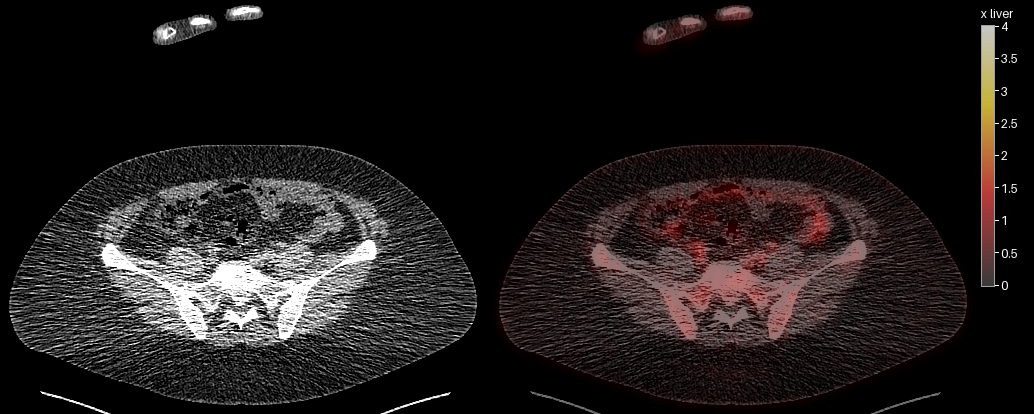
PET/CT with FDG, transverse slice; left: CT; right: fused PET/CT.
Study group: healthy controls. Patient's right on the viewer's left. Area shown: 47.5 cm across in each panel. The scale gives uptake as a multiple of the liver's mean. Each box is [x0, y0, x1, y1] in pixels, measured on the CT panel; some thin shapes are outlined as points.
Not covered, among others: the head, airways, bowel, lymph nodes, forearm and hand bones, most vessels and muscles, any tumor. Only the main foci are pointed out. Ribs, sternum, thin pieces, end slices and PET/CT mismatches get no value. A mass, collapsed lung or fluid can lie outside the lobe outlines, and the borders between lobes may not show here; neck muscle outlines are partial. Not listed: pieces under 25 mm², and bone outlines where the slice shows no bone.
The slice passes through the pelvis.
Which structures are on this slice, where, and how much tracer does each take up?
The left iliac artery is at [262, 249, 275, 260]. Right iliac artery: [205, 243, 218, 251]. The left iliac vein is at [250, 254, 266, 266]. The right common iliac vein is at [205, 252, 217, 263]. Left paraspinal muscles [245, 320, 273, 343]: about 0.2 x liver. The right paraspinal muscles are at [208, 321, 237, 345], about 0.2 x liver. The left gluteus maximus is at [301, 300, 347, 328], about 0.2 x liver. The right gluteus maximus is at [136, 307, 183, 333]. Left gluteus medius [307, 261, 369, 308]: about 0.2 x liver. The right gluteus medius is at [108, 271, 177, 313], about 0.2 x liver. The left iliopsoas muscle is at [273, 244, 358, 277], about 0.3 x liver. Right iliopsoas muscle, [133, 247, 201, 283], about 0.2 x liver. Left iliac bone, outline 365,240 374,241 375,256 336,268 314,283 307,291 301,314 289,337 279,337 281,306 293,293 294,284 340,263, about 0.6 x liver. Right iliac bone outline 107,243 112,243 124,257 157,277 176,286 184,284 190,317 193,317 195,306 206,324 203,339 198,339 188,327 178,301 161,283 146,274 105,265 102,251: about 0.6 x liver. The sacrum is at [185, 263, 293, 311] and outline 251,307 255,307 253,310 257,312 258,317 244,322 241,330 237,322 224,319 227,309 235,312 239,318 243,318, about 0.6 x liver.